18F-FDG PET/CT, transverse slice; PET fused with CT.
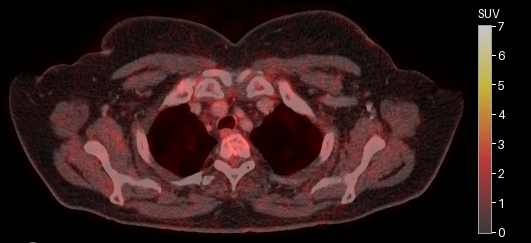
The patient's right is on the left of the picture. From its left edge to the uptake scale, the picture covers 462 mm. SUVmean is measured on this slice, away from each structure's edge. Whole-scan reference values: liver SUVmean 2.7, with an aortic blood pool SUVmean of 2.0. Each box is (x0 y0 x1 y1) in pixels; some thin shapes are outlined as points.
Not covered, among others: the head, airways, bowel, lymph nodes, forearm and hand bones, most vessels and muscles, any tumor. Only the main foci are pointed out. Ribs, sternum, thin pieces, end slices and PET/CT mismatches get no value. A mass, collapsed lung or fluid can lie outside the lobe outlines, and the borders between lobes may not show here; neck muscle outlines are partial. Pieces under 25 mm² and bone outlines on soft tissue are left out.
The slice passes through the thoracic inlet.
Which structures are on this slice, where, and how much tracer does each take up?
Left upper lobe (252 106 320 173): SUVmean 0.5, well below the liver. The right upper lobe is at (149 105 215 174), SUVmean 0.6, well below the liver. The left deep back muscles are at (238 174 271 201), SUVmean 0.7. The right deep back muscles are at (199 174 229 199), SUVmean 0.9. Left clavicle (246 76 274 96): SUVmean 1.3. The right clavicle is at (194 78 222 97), SUVmean 1.1. Left scapula, outline 374,134 384,141 384,146 372,155 357,178 355,196 351,201 341,202 343,178 311,193 322,179 342,178 352,171, SUVmean 1.0. Right scapula, outline 89,140 97,140 104,146 115,169 137,181 152,180 160,187 159,192 152,187 126,183 121,188 123,203 112,202 112,180 100,160 85,150 84,145, SUVmean 1.2. Sternum at (205 70 233 85) and (236 70 251 83). The vertebrae (parts of two levels) are at (220 134 249 158) and outline 216,162 226,163 231,170 236,170 247,162 252,162 253,167 239,177 233,189 230,179 214,167 and (202 176 212 184), SUVmean 2.0. Right ribs at (159 81 191 108) and (138 132 149 162) and (175 172 202 184). Left ribs at outline 281,83 286,83 289,90 308,106 314,116 299,113 289,107 281,94 279,85 and (320 134 332 160).